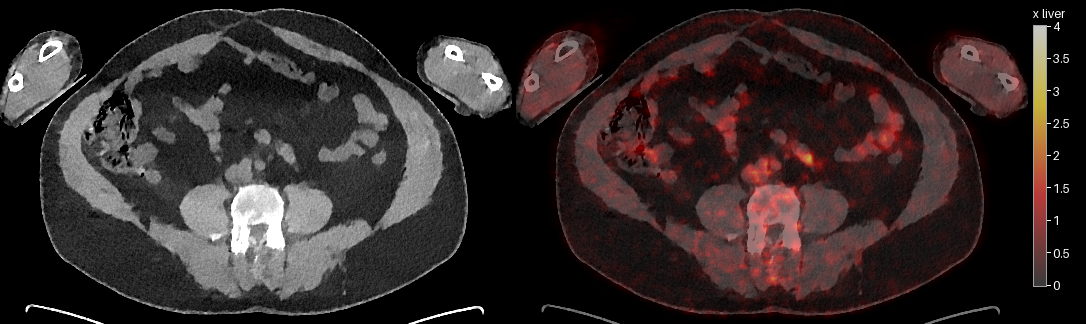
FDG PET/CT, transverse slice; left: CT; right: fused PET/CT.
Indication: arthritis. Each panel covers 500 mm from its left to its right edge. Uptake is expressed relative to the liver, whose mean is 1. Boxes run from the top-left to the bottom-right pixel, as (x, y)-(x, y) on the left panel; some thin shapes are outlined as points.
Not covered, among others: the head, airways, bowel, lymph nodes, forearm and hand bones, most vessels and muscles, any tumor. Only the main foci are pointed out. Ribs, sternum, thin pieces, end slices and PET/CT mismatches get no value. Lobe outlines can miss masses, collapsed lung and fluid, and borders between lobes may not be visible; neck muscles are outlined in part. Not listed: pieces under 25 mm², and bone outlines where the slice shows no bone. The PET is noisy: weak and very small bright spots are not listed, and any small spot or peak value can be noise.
Abdomen.
Outlined structures:
Left common iliac artery: (255, 160)-(265, 170)
Right common iliac artery: (238, 157)-(251, 170)
Left common iliac vein: (241, 171)-(251, 179)
Right common iliac vein: (226, 165)-(240, 179)
Left deep back muscles: (266, 242)-(333, 293); mean uptake 0.4 times the liver's
Right deep back muscles: (188, 245)-(251, 293); mean uptake 0.5 times the liver's
Left psoas: (284, 186)-(328, 232); mean uptake 0.3 times the liver's
Right psoas: (183, 185)-(228, 232); mean uptake 0.4 times the liver's
Vertebrae (parts of two levels): (210, 185)-(283, 252) and (267, 236)-(277, 246) and (239, 239)-(248, 250) and (253, 256)-(257, 267); mean uptake 0.8 times the liver's